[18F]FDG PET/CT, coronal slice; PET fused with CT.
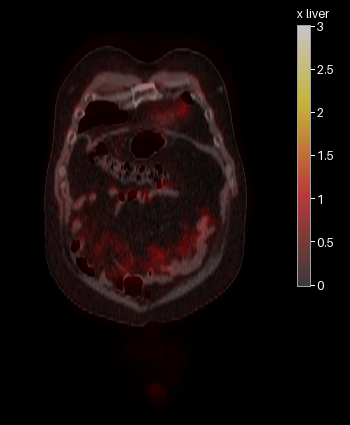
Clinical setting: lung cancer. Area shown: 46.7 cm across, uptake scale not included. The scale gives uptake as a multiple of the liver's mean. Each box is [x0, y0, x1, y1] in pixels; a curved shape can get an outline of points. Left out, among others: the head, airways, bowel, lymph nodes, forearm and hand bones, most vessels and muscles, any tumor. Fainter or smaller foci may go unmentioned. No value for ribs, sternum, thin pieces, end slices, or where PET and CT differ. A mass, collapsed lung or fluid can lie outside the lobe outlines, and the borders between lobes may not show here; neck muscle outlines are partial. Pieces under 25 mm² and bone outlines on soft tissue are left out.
The plane lies in the front part of the trunk.
Right middle lobe: [79, 103, 126, 130]. Left upper lobe at [183, 94, 190, 102]. Stomach [130, 131, 167, 158]: mean uptake 0.1 times the liver's. The sternum is at [132, 84, 156, 108]. Right ribs: [75, 109, 83, 118] and [68, 134, 74, 140].